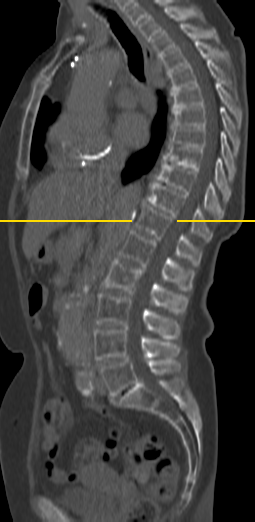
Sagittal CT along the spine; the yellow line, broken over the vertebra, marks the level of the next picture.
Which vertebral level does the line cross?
The line runs through the body of T12.
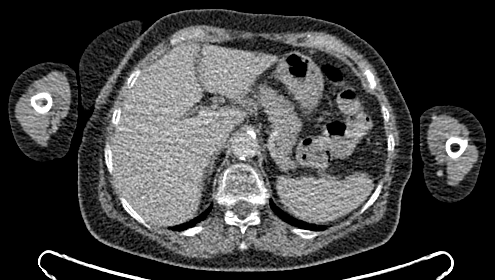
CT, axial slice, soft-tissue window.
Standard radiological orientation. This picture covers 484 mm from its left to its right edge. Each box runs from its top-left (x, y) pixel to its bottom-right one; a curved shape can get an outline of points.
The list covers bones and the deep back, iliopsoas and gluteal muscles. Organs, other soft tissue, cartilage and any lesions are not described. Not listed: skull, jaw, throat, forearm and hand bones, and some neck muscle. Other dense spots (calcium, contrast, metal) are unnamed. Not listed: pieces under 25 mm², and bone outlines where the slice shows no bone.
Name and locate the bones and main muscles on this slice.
Anatomy:
Part of T11: (226, 217) to (259, 233)
T12 vertebra: (218, 163) to (265, 203) and (226, 211) to (232, 217)
Left 7th rib: (366, 71) to (374, 86)
Left 8th rib: (383, 106) to (388, 119)
Left 9th rib: (389, 135) to (394, 148)
Left 10th rib: (363, 184) to (382, 210)
Left 11th rib: (295, 229) to (319, 237)
Right 7th rib: (129, 71) to (138, 85)
Right 8th rib: (113, 109) to (120, 122)
Right 9th rib: (104, 144) to (111, 168)
Right 10th rib: (121, 198) to (146, 225)
Right 11th rib: (181, 228) to (200, 234)
Left humerus: (446, 137) to (467, 157)
Right humerus: (31, 92) to (51, 112)
Left deep back muscles: (247, 223) to (300, 253)
Right deep back muscles: (183, 223) to (237, 253)